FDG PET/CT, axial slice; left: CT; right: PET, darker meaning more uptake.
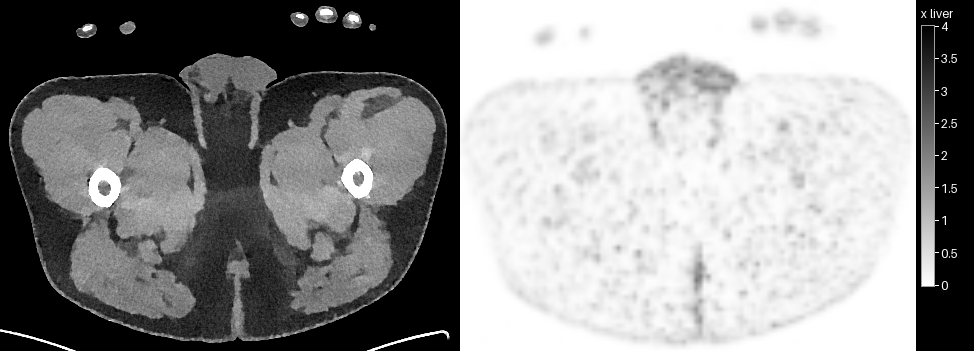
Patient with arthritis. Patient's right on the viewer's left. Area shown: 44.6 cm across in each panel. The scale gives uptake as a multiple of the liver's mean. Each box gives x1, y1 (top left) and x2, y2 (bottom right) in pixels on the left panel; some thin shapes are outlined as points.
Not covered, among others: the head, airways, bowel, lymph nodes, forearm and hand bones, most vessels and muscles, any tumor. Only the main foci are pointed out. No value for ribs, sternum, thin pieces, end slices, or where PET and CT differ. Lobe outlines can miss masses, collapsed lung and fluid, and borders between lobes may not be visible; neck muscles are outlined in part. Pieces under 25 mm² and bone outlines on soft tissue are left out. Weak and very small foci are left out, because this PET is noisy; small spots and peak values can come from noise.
Level of the upper thighs, below the pelvic bones.
Anatomy and uptake:
- Left gluteus maximus: x1=298 y1=217 x2=386 y2=308; mean uptake 0.3 times the liver's
- Right gluteus maximus: x1=77 y1=229 x2=189 y2=313; mean uptake 0.2 times the liver's
- Left femur: x1=342 y1=157 x2=373 y2=198; mean uptake 0.3 times the liver's
- Right femur: x1=89 y1=167 x2=120 y2=207; mean uptake 0.3 times the liver's